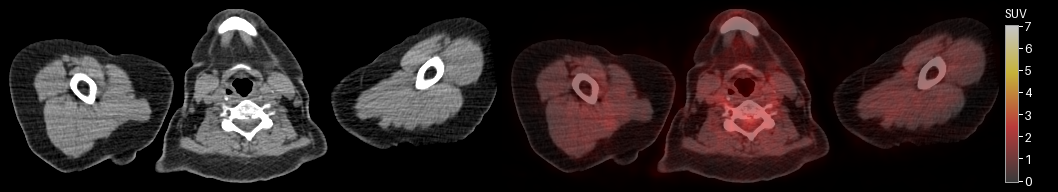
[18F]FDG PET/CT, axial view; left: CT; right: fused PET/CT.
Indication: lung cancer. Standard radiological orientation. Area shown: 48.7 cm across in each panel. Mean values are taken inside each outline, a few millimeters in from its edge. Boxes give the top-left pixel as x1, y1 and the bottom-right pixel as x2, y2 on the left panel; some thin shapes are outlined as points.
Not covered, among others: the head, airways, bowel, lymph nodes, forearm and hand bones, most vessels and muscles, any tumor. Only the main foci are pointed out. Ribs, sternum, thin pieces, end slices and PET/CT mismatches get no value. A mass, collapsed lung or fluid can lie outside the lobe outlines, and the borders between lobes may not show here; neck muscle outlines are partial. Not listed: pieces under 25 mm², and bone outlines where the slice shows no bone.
Level of the middle cervical spine.
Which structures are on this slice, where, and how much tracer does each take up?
The left paraspinal muscles (part) are at x1=255 y1=132 x2=273 y2=149, mean SUV 1.3. The right paraspinal muscles (part) are at x1=214 y1=135 x2=236 y2=151, mean SUV 1.1. Left humerus x1=415 y1=58 x2=443 y2=89: mean SUV 0.8. Right humerus, x1=71 y1=73 x2=97 y2=104, mean SUV 0.9. Cervical vertebra, x1=221 y1=101 x2=274 y2=140, mean SUV 1.6.